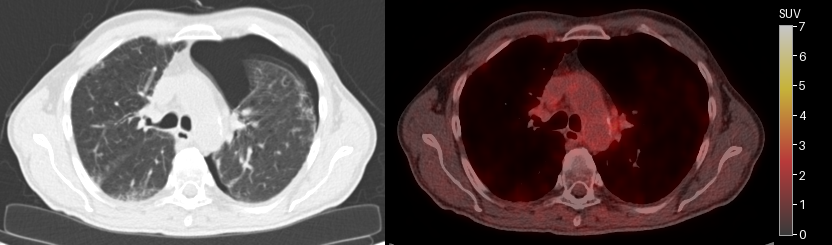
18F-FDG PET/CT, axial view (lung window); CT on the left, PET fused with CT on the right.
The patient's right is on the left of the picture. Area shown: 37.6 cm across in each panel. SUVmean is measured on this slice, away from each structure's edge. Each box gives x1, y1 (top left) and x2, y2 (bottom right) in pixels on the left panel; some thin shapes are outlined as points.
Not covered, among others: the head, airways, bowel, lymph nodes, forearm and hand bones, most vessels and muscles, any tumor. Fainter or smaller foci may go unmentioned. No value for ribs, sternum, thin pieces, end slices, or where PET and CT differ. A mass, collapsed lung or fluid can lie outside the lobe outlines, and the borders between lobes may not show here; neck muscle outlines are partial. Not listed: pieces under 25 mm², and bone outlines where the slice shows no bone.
The slice passes through the chest.
On this slice:
Lower lobe of the right lung: x1=96 y1=133 x2=174 y2=200; mean SUV 0.5
Upper lobe of the left lung: x1=212 y1=58 x2=318 y2=203; mean SUV 0.6
Upper lobe of the right lung: x1=70 y1=36 x2=185 y2=181; mean SUV 0.4
Aorta: x1=178 y1=75 x2=222 y2=151; mean SUV 1.6
Left paraspinal muscles: x1=193 y1=207 x2=228 y2=224; mean SUV 1.2
Right paraspinal muscles: x1=152 y1=205 x2=183 y2=224; mean SUV 1.0
Left scapula: outline 343,146 351,147 352,150 338,158 325,180 290,209 295,200 304,196 325,177 333,156
Right scapula: outline 35,134 41,134 46,138 53,153 56,168 85,196 91,210 86,208 82,196 56,172 48,150 34,140
Sternum: x1=175 y1=24 x2=218 y2=39
Vertebrae (parts of two levels): x1=178 y1=148 x2=198 y2=155 and x1=155 y1=155 x2=211 y2=208 and x1=184 y1=215 x2=191 y2=224; mean SUV 0.9
Right ribs: x1=96 y1=42 x2=118 y2=61 and x1=64 y1=76 x2=75 y2=100 and x1=64 y1=116 x2=71 y2=140 and outline 73,159 81,165 89,180 98,190 98,197 103,201 96,198 84,186 76,171 and x1=167 y1=176 x2=172 y2=188
Left ribs: x1=251 y1=25 x2=282 y2=46 and x1=309 y1=62 x2=322 y2=84 and x1=320 y1=98 x2=326 y2=119 and x1=307 y1=141 x2=319 y2=167 and x1=206 y1=174 x2=212 y2=185 and x1=242 y1=205 x2=272 y2=212